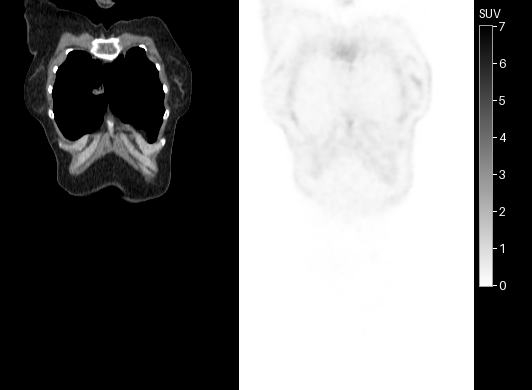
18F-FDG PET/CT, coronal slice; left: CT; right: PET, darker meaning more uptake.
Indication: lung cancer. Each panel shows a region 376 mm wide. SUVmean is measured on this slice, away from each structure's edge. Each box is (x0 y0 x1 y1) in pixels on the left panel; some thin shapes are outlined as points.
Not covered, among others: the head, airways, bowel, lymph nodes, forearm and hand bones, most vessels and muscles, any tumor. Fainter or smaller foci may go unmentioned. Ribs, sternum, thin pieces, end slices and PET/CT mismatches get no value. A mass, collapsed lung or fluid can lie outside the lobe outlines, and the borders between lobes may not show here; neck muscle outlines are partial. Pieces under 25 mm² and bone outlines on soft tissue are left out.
The plane lies in the front part of the trunk.
Anatomy and uptake:
Right middle lobe: (52 93 106 139); SUVmean 0.3
Left upper lobe: (102 47 163 141); SUVmean 0.3
Right upper lobe: (52 51 106 104); SUVmean 0.3
Sternum: (92 38 119 60)
Right ribs: (66 49 71 53) and (53 66 56 72) and (48 86 51 93) and (49 112 53 118)
Left ribs: (139 45 145 50) and (156 65 158 71) and (163 86 166 92) and (163 112 167 120) and (161 140 163 144)